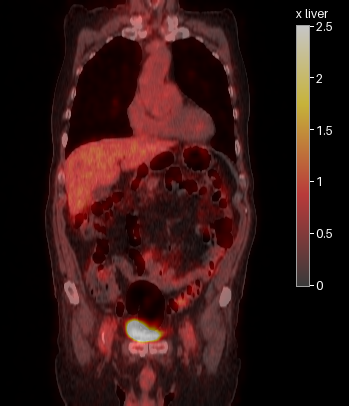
PET/CT with FDG, coronal slice; fused image.
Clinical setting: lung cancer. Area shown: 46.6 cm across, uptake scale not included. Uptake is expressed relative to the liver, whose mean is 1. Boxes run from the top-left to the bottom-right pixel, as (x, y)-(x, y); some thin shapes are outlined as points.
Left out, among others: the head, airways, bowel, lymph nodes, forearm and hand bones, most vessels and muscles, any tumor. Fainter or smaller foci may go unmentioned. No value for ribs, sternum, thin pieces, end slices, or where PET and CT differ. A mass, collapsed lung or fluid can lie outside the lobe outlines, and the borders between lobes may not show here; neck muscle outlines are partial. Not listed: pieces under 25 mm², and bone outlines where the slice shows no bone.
The plane lies in the front part of the trunk.
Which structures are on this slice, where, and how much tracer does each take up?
Outlined structures:
Urinary bladder: (132, 331)-(144, 339)
Gallbladder: (86, 187)-(109, 205); mean uptake 0.5 times the liver's
Liver: (65, 137)-(173, 214); mean uptake on this slice 1.0 times the whole liver's mean
Left lower lobe: (223, 150)-(235, 158)
Right lower lobe: (66, 134)-(101, 155)
Right middle lobe: (70, 91)-(132, 136); mean uptake 0.2 times the liver's
Left upper lobe: (173, 37)-(234, 152); mean uptake 0.1 times the liver's
Right upper lobe: (77, 37)-(140, 93); mean uptake 0.2 times the liver's
Pancreas: (147, 178)-(158, 190) and (139, 194)-(143, 196)
Stomach: (181, 147)-(213, 171) and (136, 150)-(173, 177); mean uptake 0.3 times the liver's
Myocardium: (166, 106)-(215, 143); mean uptake 0.4 times the liver's
Right atrium: (125, 97)-(153, 136); mean uptake 0.7 times the liver's
Left ventricle: (181, 112)-(209, 136); mean uptake 0.5 times the liver's
Right ventricle: (152, 119)-(174, 140); mean uptake 0.6 times the liver's
Aorta: (139, 47)-(170, 115); mean uptake 0.7 times the liver's
Left external iliac or femoral artery: (185, 322)-(195, 346)
Right external iliac or femoral artery: (98, 322)-(106, 349)
Left external iliac or femoral vein: (180, 331)-(189, 349)
Right external iliac or femoral vein: (105, 328)-(112, 349)
Main pulmonary artery: (163, 84)-(182, 111); mean uptake 0.7 times the liver's
Left iliopsoas: (200, 297)-(217, 339); mean uptake 0.3 times the liver's
Right iliopsoas: (78, 303)-(94, 336)
Left pubic bone: (149, 344)-(167, 355); mean uptake 0.6 times the liver's
Left ilium: (220, 287)-(231, 305)
Right ilium: (65, 281)-(77, 302); mean uptake 0.4 times the liver's
Right pubic bone: (128, 344)-(146, 355); mean uptake 0.7 times the liver's
Left clavicle: (167, 19)-(177, 30)
Right clavicle: (130, 19)-(142, 30)
Sternum: (136, 28)-(146, 40) and (163, 28)-(170, 40)
Right ribs: (123, 28)-(126, 33) and (106, 37)-(111, 43) and (89, 53)-(94, 58) and (76, 69)-(81, 74) and (72, 91)-(75, 99) and (66, 109)-(69, 118) and (62, 134)-(66, 146) and (59, 172)-(63, 177)
Left ribs: (182, 28)-(187, 36) and (196, 37)-(202, 43) and (213, 53)-(217, 58) and (224, 66)-(228, 74) and (229, 87)-(232, 96) and (233, 109)-(236, 118) and (235, 141)-(239, 155)
On PET there is increased uptake at (127, 322)-(159, 339), in or next to the urinary bladder (peak above 2.5 times the liver's mean, the top of the scale).